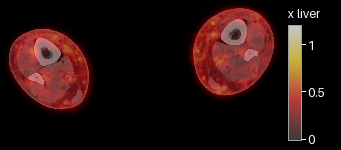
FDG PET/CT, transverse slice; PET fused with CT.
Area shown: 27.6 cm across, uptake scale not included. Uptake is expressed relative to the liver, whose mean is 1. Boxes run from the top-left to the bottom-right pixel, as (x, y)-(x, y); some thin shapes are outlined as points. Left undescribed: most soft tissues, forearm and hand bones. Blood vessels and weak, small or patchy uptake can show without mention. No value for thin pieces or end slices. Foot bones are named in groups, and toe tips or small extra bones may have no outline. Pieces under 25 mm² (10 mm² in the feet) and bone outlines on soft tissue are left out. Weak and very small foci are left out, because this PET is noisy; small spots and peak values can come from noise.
Lower legs.
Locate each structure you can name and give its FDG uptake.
Left fibula at (244, 49)-(257, 60). The right fibula is at (29, 72)-(43, 83). Left tibia (221, 18)-(248, 45): mean uptake 0.1 times the liver's. The right tibia is at (34, 37)-(60, 65), mean uptake 0.1 times the liver's.